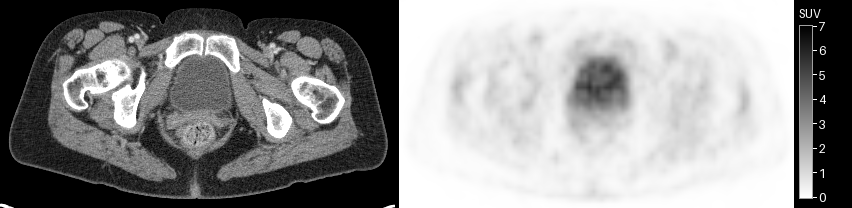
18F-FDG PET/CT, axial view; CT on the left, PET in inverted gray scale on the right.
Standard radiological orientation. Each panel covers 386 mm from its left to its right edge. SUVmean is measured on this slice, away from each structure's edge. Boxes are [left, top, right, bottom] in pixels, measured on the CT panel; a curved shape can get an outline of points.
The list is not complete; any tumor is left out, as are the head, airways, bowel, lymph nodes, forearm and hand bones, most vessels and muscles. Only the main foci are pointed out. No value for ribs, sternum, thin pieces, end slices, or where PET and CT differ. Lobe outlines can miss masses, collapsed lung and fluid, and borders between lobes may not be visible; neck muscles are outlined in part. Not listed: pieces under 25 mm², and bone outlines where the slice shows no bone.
The slice passes through the pelvis.
On this slice:
- Urinary bladder: [170, 58, 229, 110]; peak SUV 5.8 in this picture
- Right femoral artery: [129, 34, 137, 41]
- Left gluteus maximus: outline 343,119 353,125 354,132 353,138 339,149 290,166 242,177 226,180 221,175 224,165 244,154 331,130; SUVmean about 0.7
- Right gluteus maximus: outline 55,107 62,108 87,127 119,137 150,154 170,168 171,177 163,180 141,177 99,156 67,146 50,126 50,111; SUVmean about 0.6
- Left iliopsoas: [281, 51, 308, 72]; SUVmean about 1.0
- Right iliopsoas: [95, 36, 126, 53]; SUVmean about 0.8
- Left pubic bone: [206, 36, 239, 72]; SUVmean about 1.3
- Left ischium: [263, 97, 291, 138]; SUVmean about 1.2
- Right acetabulum and ischium: [112, 67, 145, 127]; SUVmean about 1.1
- Right pubic bone: [164, 33, 202, 66]; SUVmean about 1.4
- Left femur: [291, 76, 343, 122]; SUVmean about 0.7
- Right femur: [63, 60, 129, 109]; SUVmean about 0.7